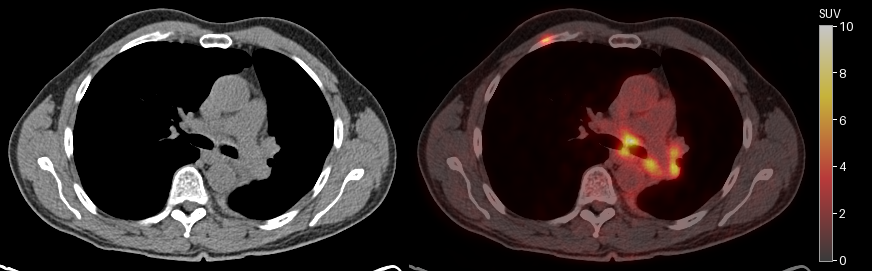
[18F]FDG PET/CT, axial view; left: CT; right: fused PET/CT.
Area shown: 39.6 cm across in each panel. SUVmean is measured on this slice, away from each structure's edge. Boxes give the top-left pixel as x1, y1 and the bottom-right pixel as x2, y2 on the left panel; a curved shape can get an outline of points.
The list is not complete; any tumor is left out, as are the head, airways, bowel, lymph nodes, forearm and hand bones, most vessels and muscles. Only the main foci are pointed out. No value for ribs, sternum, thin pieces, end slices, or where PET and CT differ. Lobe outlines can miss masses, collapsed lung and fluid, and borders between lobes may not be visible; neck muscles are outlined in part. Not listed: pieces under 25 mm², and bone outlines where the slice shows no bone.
Thoracic level.
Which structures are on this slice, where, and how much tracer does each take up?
[{"structure": "left lower lobe", "location": "x1=231 y1=183 x2=278 y2=218", "uptake": "SUVmean 0.6"}, {"structure": "right lower lobe", "location": "x1=75 y1=145 x2=198 y2=218", "uptake": "SUVmean 0.4"}, {"structure": "left upper lobe", "location": "x1=253 y1=49 x2=332 y2=213", "uptake": "SUVmean 0.4"}, {"structure": "right upper lobe", "location": "x1=73 y1=42 x2=249 y2=155", "uptake": "SUVmean 0.3"}, {"structure": "aorta", "location": "x1=212 y1=76 x2=249 y2=110 and x1=207 y1=162 x2=235 y2=192", "uptake": "SUVmean 1.8"}, {"structure": "pulmonary artery", "location": "x1=207 y1=100 x2=264 y2=173", "uptake": "SUVmean 1.8"}, {"structure": "left deep back muscles", "location": "x1=193 y1=219 x2=235 y2=244", "uptake": "SUVmean 0.7"}, {"structure": "right deep back muscles", "location": "x1=152 y1=220 x2=183 y2=244", "uptake": "SUVmean 0.7"}, {"structure": "left scapula", "location": "outline 354,169 361,169 363,171 362,175 358,179 349,180 336,201 311,224 314,217 335,199 345,178"}, {"structure": "right scapula", "location": "outline 41,157 48,158 52,163 60,182 61,192 69,205 79,213 79,217 61,198 54,175 40,166 38,160"}, {"structure": "sternum", "location": "x1=200 y1=34 x2=231 y2=48"}, {"structure": "vertebrae (parts of two levels)", "location": "x1=170 y1=167 x2=205 y2=204 and x1=191 y1=208 x2=204 y2=215 and x1=173 y1=210 x2=182 y2=215 and x1=171 y1=211 x2=205 y2=230", "uptake": "SUVmean 1.4"}, {"structure": "right ribs", "location": "x1=119 y1=32 x2=158 y2=52 and x1=76 y1=76 x2=89 y2=101 and x1=65 y1=129 x2=72 y2=158 and x1=75 y1=185 x2=95 y2=213 and x1=143 y1=201 x2=172 y2=224"}, {"structure": "left ribs", "location": "x1=296 y1=59 x2=321 y2=87 and x1=335 y1=120 x2=341 y2=147 and x1=313 y1=168 x2=329 y2=196 and x1=259 y1=211 x2=295 y2=229"}]
There is a focus of increased uptake in the chest, left of the midline, next to the pulmonary artery and the aorta (peak SUV 9.4 in this picture), at x1=207 y1=130 x2=254 y2=178. A focus of increased uptake lies in the chest, left of the midline, next to the pulmonary artery and the left upper lobe, at x1=260 y1=143 x2=272 y2=178; peak SUV 7.3 in this picture.